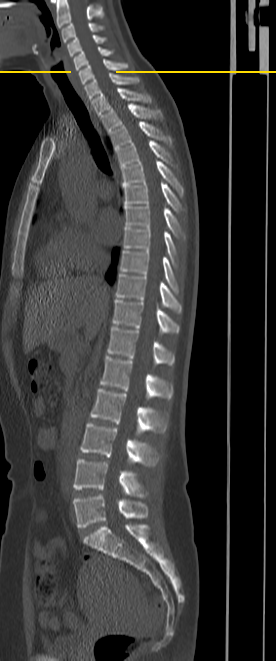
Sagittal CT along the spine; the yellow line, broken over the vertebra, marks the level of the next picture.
The line crosses the C6 vertebral body.
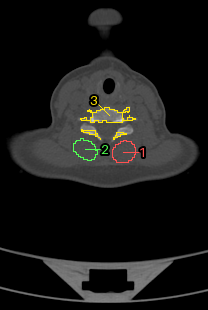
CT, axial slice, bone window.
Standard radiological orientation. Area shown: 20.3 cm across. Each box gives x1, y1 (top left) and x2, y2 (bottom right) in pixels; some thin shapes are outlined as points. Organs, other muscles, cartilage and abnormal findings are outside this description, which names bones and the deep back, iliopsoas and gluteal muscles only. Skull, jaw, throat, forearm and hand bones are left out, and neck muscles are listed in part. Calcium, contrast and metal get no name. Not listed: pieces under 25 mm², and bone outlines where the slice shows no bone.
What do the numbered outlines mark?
1: left deep back muscles (part)
2: right deep back muscles (part)
3: C6 vertebra
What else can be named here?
Part of C7: x1=118 y1=126 x2=132 y2=132 and x1=81 y1=123 x2=95 y2=129